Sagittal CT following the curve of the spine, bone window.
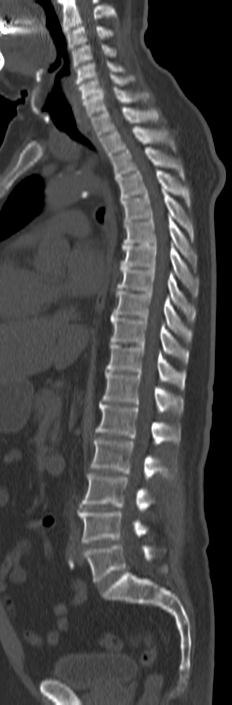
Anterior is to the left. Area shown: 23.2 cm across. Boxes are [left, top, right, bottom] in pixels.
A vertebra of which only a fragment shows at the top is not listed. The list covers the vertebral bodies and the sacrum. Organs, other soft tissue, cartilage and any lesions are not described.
Vertebral bodies, top to bottom:
- C2: [63, 0, 80, 32] (cut by the top edge)
- C3: [67, 29, 86, 45]
- C4: [72, 46, 91, 62]
- C5: [78, 66, 94, 79]
- C6: [81, 82, 98, 95]
- C7: [84, 96, 102, 112]
- T1: [92, 114, 112, 132]
- T2: [102, 134, 122, 152]
- T3: [111, 153, 133, 175]
- T4: [119, 175, 145, 197]
- T5: [125, 199, 151, 219]
- T6: [126, 222, 155, 242]
- T7: [125, 246, 155, 266]
- T8: [123, 270, 154, 291]
- T9: [117, 294, 149, 317]
- T10: [113, 318, 146, 342]
- T11: [110, 345, 141, 369]
- T12: [105, 375, 138, 401]
- L1: [99, 405, 135, 434]
- L2: [94, 441, 132, 470]
- L3: [86, 475, 125, 504]
- L4: [84, 513, 119, 539]
- L5: [86, 546, 124, 577]
- Sacrum and coccyx: [102, 567, 190, 695]